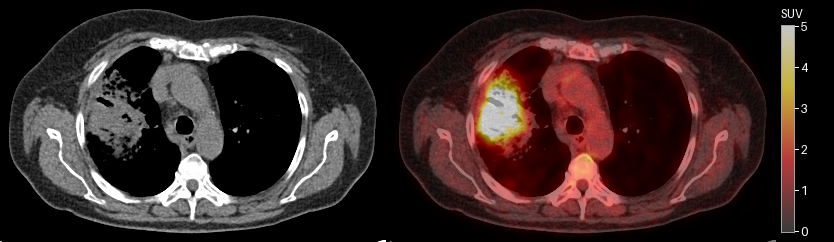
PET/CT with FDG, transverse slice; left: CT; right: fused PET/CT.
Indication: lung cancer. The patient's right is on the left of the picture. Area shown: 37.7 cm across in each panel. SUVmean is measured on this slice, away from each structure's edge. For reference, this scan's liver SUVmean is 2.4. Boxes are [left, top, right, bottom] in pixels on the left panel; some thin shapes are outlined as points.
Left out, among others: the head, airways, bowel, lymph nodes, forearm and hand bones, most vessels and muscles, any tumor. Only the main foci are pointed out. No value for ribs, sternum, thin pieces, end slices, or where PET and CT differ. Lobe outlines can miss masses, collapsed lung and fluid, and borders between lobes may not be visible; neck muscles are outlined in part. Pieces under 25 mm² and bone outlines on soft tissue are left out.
The slice passes through the chest.
The lower lobe of the left lung is at [211, 159, 282, 195], mean SUV 0.4, well below the liver. Lower lobe of the right lung: outline 177,163 170,184 165,189 151,195 132,193 153,182. The upper lobe of the left lung is at [209, 51, 301, 172], mean SUV 0.4, well below the liver. Upper lobe of the right lung, outline 148,89 159,111 159,124 168,141 179,151 179,159 153,181 128,192 106,177 103,170 136,161 146,127 137,101 and [111, 48, 159, 85], mean SUV 0.7, well below the liver. Aorta [172, 73, 224, 158]: mean SUV 1.5, below the liver. The left paraspinal muscles are at [197, 200, 227, 216], mean SUV 1.0. The right paraspinal muscles are at [157, 199, 188, 216], mean SUV 1.0. Left scapula: outline 332,131 337,132 337,137 327,144 326,156 322,164 300,183 294,192 294,199 282,202 293,191 297,183 321,162 325,138. Right scapula: outline 49,128 60,134 62,159 83,179 90,191 103,202 85,196 85,185 61,161 59,142 50,137 47,132. The sternum is at [179, 41, 209, 60]. Vertebrae (parts of two levels) at [178, 154, 205, 178] and [163, 179, 190, 206] and [195, 180, 221, 206] and [188, 199, 196, 218]. Right ribs: [88, 62, 105, 85] and [77, 113, 84, 149] and outline 92,173 96,173 111,187 129,199 139,201 126,202 109,195 98,186 and [146, 173, 180, 201]. Left ribs at [275, 59, 291, 73] and [299, 93, 307, 116] and [286, 139, 304, 179] and [204, 175, 231, 202].
Increased uptake in the chest, right of the midline covers [88, 79, 131, 141] (peak above the display maximum of SUV 5).